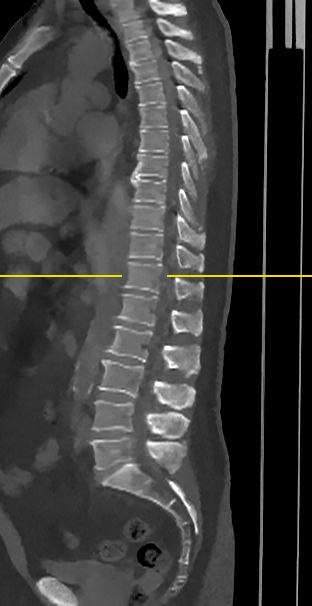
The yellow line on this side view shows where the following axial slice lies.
The line crosses the T12 vertebral body.
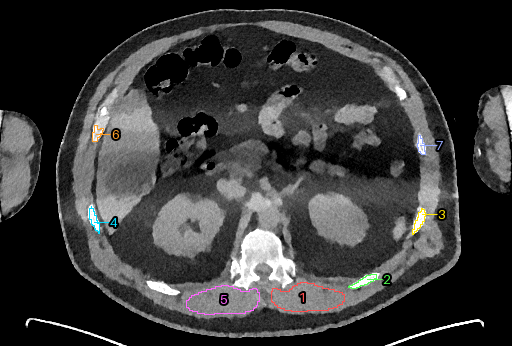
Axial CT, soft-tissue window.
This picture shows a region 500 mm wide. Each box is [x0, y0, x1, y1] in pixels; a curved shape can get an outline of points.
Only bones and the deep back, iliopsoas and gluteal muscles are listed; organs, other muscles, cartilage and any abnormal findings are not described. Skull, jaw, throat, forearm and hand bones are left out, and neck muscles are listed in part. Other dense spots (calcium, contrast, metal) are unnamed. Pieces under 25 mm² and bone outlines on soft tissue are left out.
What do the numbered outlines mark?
1: left deep back muscles
2: left 11th rib
3: left 10th rib
4: right 10th rib
5: right deep back muscles
6: right 9th rib
7: left 9th rib
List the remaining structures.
T12 vertebra: [233, 230, 292, 287]
Left 12th rib: [287, 261, 293, 272]
Right 11th rib: [149, 282, 179, 295]
Right 12th rib: [231, 261, 239, 274]